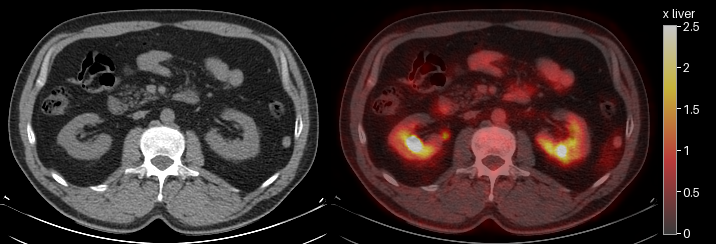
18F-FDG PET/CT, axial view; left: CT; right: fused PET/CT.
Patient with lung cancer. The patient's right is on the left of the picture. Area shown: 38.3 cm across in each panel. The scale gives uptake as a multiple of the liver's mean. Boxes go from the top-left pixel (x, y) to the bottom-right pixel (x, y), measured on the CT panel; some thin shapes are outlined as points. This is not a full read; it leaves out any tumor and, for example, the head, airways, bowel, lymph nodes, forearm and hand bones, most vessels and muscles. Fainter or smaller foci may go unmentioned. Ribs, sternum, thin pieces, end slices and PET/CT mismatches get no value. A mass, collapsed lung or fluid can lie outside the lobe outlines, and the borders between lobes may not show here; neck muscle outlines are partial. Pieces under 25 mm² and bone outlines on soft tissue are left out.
The slice passes through the abdomen.
Structures:
Left kidney: (206, 110) to (259, 159); mean uptake 1.4 times the liver's
Right kidney: (57, 114) to (111, 159); mean uptake 1.4 times the liver's
Pancreas: (143, 93) to (150, 101) and (133, 92) to (138, 99)
Aorta: (160, 108) to (174, 123)
Inferior vena cava: (133, 111) to (145, 119)
Left deep back muscles: (166, 177) to (236, 221); mean uptake 0.2 times the liver's
Right deep back muscles: (78, 178) to (155, 219); mean uptake 0.3 times the liver's
Left psoas: (187, 134) to (201, 164); mean uptake 0.2 times the liver's
Right psoas: (123, 131) to (138, 162); mean uptake 0.2 times the liver's
Vertebra: outline (162, 127) (174, 130) (182, 136) (183, 150) (178, 159) (184, 167) (197, 174) (184, 177) (167, 174) (161, 185) (161, 198) (158, 199) (160, 181) (157, 175) (144, 174) (140, 177) (137, 173) (126, 170) (144, 163) (141, 139) (145, 132); mean uptake 0.6 times the liver's
Right ribs: (27, 124) to (33, 143) and (52, 174) to (66, 185) and (91, 185) to (105, 190)
Left ribs: (295, 118) to (301, 136) and (262, 174) to (278, 186)
Increased uptake in or close to the left kidney lies at (224, 145) to (235, 157); peak over 2.5 x liver, where the scale ends. On PET there is increased uptake at (74, 136) to (91, 152), in or next to the right kidney (peak over 2.5 x liver, where the scale ends).